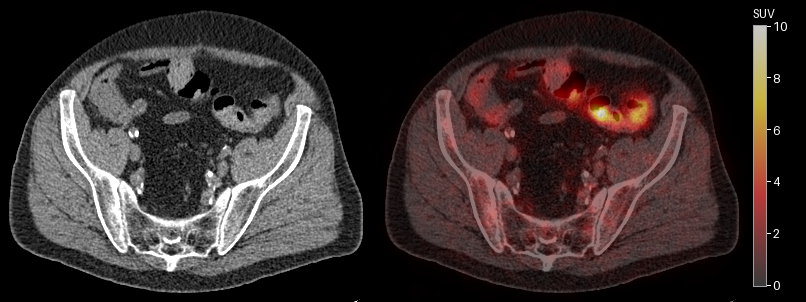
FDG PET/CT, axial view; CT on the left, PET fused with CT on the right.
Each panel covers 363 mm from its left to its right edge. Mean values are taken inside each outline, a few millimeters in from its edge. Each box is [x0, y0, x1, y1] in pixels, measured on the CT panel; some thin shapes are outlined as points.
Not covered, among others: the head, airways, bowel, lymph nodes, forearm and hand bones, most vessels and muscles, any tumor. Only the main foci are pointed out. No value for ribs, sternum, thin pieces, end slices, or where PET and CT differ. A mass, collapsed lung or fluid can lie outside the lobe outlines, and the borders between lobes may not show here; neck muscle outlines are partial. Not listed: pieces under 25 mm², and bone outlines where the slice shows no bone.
Pelvic level.
On this slice:
Left iliac artery: [222, 145, 230, 155]
Right iliac artery: [128, 127, 137, 136]
Left iliac vein: [216, 160, 229, 176]
Right iliac vein: [130, 144, 140, 159]
Left paraspinal muscles: [184, 259, 200, 269]
Right paraspinal muscles: [139, 254, 163, 266]
Left gluteus maximus: outline 330,210 335,214 330,225 332,236 324,243 262,256 235,269 219,270 216,267 224,257 256,237 312,221; mean SUV 0.7
Right gluteus maximus: outline 33,187 57,213 109,242 129,264 125,266 102,260 92,253 59,243 42,232 31,212 30,190; mean SUV 0.6
Left gluteus medius: outline 322,134 329,136 332,147 332,209 254,230 256,219 310,169; mean SUV 0.8
Right gluteus medius: [31, 124, 93, 220]; mean SUV 0.7
Left gluteus minimus: outline 313,120 320,136 312,163 294,184 278,195 268,196 301,159 308,127; mean SUV 0.7
Right gluteus minimus: outline 53,108 58,116 63,149 86,180 86,187 71,178 54,155 47,132 48,116; mean SUV 0.7
Left iliopsoas muscle: [231, 113, 297, 179]; mean SUV 0.9
Right iliopsoas muscle: [76, 111, 127, 172]; mean SUV 1.0
Left iliac bone: outline 298,105 309,108 310,116 297,164 261,197 238,240 226,252 219,253 221,224 231,190 242,182 263,176 278,163 295,133; mean SUV 1.3
Right iliac bone: outline 64,90 73,90 75,94 72,110 81,149 97,167 118,180 123,250 114,246 105,232 97,215 90,182 65,150 59,99; mean SUV 1.4
Sacrum: [119, 185, 229, 270]; mean SUV 1.1
There is also increased uptake at [212, 103, 247, 125], [249, 99, 272, 125] and [193, 91, 202, 102] (brightest of these: peak above the display maximum of SUV 10), outside the named organs.